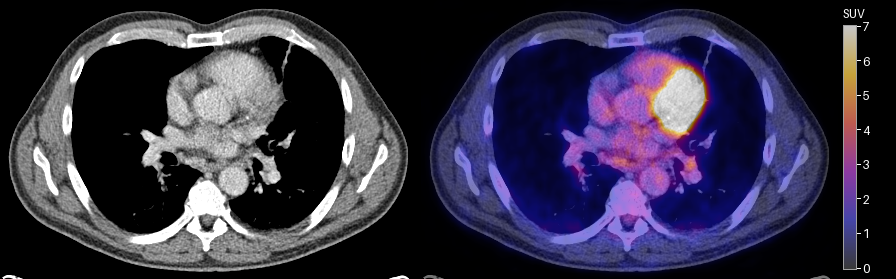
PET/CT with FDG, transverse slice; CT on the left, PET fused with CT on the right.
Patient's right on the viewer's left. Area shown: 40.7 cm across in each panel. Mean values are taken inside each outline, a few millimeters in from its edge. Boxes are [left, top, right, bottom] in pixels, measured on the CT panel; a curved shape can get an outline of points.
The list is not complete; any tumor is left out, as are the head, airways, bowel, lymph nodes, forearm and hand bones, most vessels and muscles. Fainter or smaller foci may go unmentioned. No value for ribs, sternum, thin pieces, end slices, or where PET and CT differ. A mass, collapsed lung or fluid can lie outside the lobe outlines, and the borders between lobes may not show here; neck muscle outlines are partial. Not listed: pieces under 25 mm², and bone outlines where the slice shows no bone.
Chest.
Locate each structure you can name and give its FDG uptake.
Outlined structures:
Left lower lobe: [229, 166, 338, 229]; SUVmean about 1.1
Right lower lobe: [82, 161, 199, 233]; SUVmean about 1.1
Right middle lobe: [80, 47, 211, 163]; SUVmean about 0.7
Left upper lobe: [257, 36, 342, 168]; SUVmean about 0.8
Right upper lobe: outline 140,40 156,41 182,50 199,49 185,56 158,48 122,52 91,69 79,90 82,125 119,163 102,166 82,177 72,145 72,112 78,78 95,53
Myocardium: [239, 77, 279, 114]; over SUV 7, where the scale ends
Left atrium: [194, 126, 234, 151]
Right atrium: [165, 73, 191, 119]; SUVmean about 2.3
Right ventricle: [197, 52, 265, 99]; SUVmean about 3.4
Aorta: [192, 89, 230, 122] and [219, 167, 248, 196]; SUVmean about 2.6
Pulmonary artery: [269, 172, 278, 180] and [162, 144, 170, 149]
Left deep back muscles: [212, 234, 256, 256]; SUVmean about 1.0
Right deep back muscles: [163, 235, 201, 256]; SUVmean about 1.1
Left scapula: outline 381,146 386,149 385,159 374,169 364,188 358,191
Right scapula: outline 37,148 48,162 51,180 57,191 56,194 50,189 43,169 34,159 34,151
Sternum: [187, 32, 224, 46]
Vertebrae (parts of two levels): [189, 181, 224, 216] and [189, 218, 199, 228] and [214, 220, 225, 228] and [188, 226, 225, 243]
Right ribs: [108, 33, 117, 45] and [71, 58, 82, 82] and [63, 107, 71, 134] and outline 69,166 76,170 87,189 87,205 90,211 75,191 69,176 and outline 187,206 191,210 191,218 172,235 154,242 134,240 166,229 184,214
Left ribs: [290, 30, 313, 48] and [342, 81, 351, 111] and [342, 137, 353, 166] and outline 334,189 336,189 335,199 324,216 305,231 311,223 312,212 and [223, 209, 254, 236]